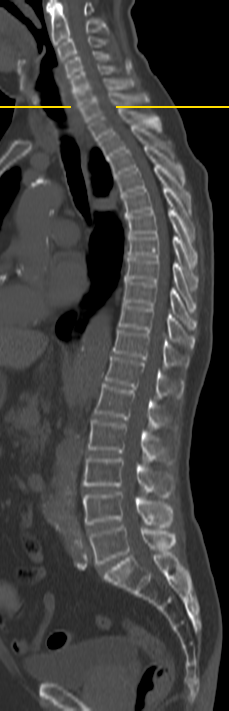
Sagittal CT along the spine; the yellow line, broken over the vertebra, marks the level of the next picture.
Level: C7.
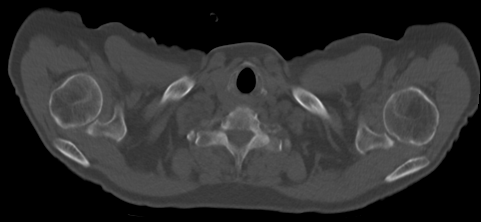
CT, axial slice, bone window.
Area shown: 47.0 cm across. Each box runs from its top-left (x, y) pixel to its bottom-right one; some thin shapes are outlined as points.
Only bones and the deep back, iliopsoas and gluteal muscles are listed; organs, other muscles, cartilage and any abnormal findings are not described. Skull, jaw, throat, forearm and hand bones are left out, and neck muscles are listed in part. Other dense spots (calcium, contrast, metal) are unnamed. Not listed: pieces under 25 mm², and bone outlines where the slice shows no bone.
Part of C6 at (237, 107) to (251, 110). C7 vertebra: outline (235, 110) (256, 114) (261, 131) (264, 125) (280, 127) (277, 132) (266, 133) (266, 144) (252, 147) (245, 154) (239, 169) (235, 156) (220, 140) (228, 140) (233, 147) (242, 148) (255, 133) (249, 129) (221, 127) (221, 119). Part of T1: (195, 131) to (226, 146) and (267, 139) to (280, 150). Right 1st rib at (187, 129) to (217, 141). Left clavicle: (291, 86) to (330, 121). The right clavicle is at (160, 76) to (195, 105). Left humerus at (383, 86) to (438, 146). Right humerus: (49, 73) to (102, 128). Left scapula at (355, 122) to (396, 154) and (385, 156) to (427, 182). The right scapula is at (82, 108) to (126, 141) and (54, 138) to (88, 166). The left deep back muscles are at (246, 151) to (279, 183). Right deep back muscles at (198, 148) to (229, 178).